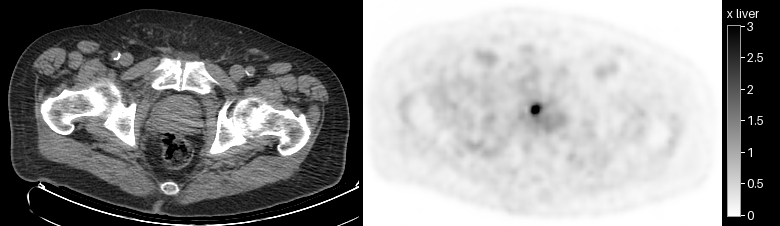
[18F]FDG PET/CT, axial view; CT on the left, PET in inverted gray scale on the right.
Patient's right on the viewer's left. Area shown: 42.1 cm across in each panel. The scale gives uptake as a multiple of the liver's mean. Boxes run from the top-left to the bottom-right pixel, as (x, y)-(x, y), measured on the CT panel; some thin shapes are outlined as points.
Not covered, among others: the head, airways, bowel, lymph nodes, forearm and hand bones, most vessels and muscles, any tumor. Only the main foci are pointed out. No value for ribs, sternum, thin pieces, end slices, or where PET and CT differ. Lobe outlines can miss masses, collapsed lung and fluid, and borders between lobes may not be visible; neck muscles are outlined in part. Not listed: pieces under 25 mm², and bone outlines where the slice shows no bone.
Pelvis.
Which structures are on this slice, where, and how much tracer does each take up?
Anatomy and uptake:
Left femoral artery: (245, 67)-(254, 76)
Right femoral artery: (111, 51)-(119, 59)
Left femoral vein: (230, 65)-(244, 80)
Right femoral vein: (120, 53)-(132, 65)
Left gluteus maximus: (183, 158)-(297, 201); mean uptake 0.3 times the liver's
Right gluteus maximus: outline (44, 134) (73, 141) (133, 166) (148, 180) (148, 191) (141, 195) (134, 194) (91, 172) (50, 158) (40, 148) (40, 139); mean uptake 0.4 times the liver's
Left iliopsoas: (254, 79)-(284, 105); mean uptake 0.3 times the liver's
Right iliopsoas: (78, 59)-(106, 80); mean uptake 0.4 times the liver's
Left acetabulum and ischium: (210, 102)-(246, 153); mean uptake 0.5 times the liver's
Left pubic bone: (182, 62)-(214, 93); mean uptake 0.5 times the liver's
Right acetabulum and ischium: (104, 104)-(134, 146); mean uptake 0.7 times the liver's
Right pubic bone: (152, 58)-(180, 89); mean uptake 0.7 times the liver's
Coccyx or lowest sacrum: (161, 182)-(178, 193)
Left femur: (231, 97)-(309, 155); mean uptake 0.3 times the liver's
Right femur: (41, 82)-(121, 134); mean uptake 0.5 times the liver's
There is also increased uptake at (168, 104)-(177, 114) (peak above 3 times the liver's mean, the top of the scale).